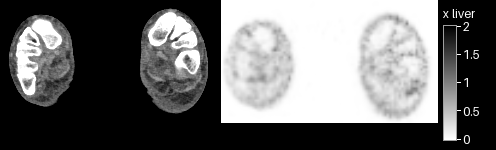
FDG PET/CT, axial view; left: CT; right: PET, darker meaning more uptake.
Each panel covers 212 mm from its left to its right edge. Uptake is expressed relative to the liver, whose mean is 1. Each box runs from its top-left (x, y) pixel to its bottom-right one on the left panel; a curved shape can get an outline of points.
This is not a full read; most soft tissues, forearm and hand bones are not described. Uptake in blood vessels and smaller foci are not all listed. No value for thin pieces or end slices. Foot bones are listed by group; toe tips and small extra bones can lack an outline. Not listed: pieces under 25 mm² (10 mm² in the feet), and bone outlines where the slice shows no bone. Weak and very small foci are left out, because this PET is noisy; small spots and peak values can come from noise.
Ankle or foot level.
On this slice:
Right tarsal and metatarsal bones: (16, 19) to (61, 94); mean uptake 0.3 times the liver's
Left tarsal bones: (148, 12) to (199, 75); mean uptake 0.2 times the liver's